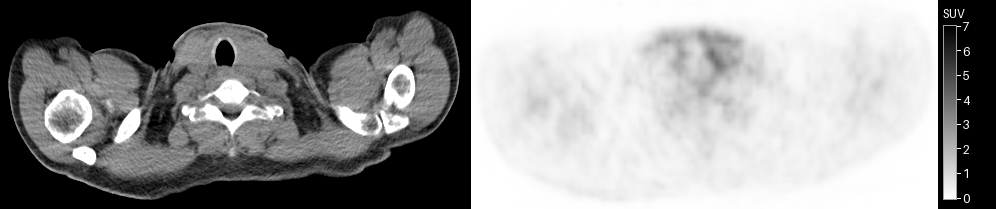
PET/CT with FDG, axial view; left: CT; right: PET, darker meaning more uptake.
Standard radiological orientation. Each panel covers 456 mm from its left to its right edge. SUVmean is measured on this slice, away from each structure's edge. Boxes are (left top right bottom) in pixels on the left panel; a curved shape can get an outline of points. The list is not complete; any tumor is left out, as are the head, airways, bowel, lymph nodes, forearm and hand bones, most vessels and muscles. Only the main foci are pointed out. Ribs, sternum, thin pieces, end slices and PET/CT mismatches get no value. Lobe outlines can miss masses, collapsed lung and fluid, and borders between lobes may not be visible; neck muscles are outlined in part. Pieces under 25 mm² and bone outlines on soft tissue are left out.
Level of the thoracic inlet.
| Structure | Location | Uptake |
|---|---|---|
| left thyroid lobe | (236 51 241 63) | - |
| left deep back muscles | (237 120 267 150) | SUVmean 0.7 |
| right deep back muscles | (193 122 226 150) | SUVmean 0.7 |
| left clavicle | (334 106 380 133) | SUVmean 0.5 |
| right clavicle | (114 109 140 141) | SUVmean 0.5 |
| left humerus | (381 65 414 112) | SUVmean 0.9 |
| right humerus | (45 89 91 142) | SUVmean 0.8 |
| left scapula | (380 106 407 133) | SUVmean 0.7 |
| right scapula | (73 146 95 164) | SUVmean 0.5 |
| vertebrae (parts of two levels) | (200 81 250 103) and outline 205,105 216,108 229,122 236,121 249,105 270,111 273,118 246,118 232,132 221,118 199,121 189,118 192,108 | SUVmean 1.7 |
| right rib | (182 106 190 113) | - |
| left rib | (265 105 282 115) | - |
Focal uptake in the lower neck, near the midline, at (237 48 253 70): peak SUV 4.1 in this picture.